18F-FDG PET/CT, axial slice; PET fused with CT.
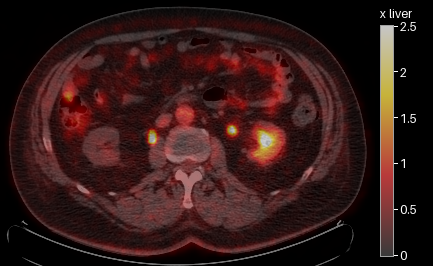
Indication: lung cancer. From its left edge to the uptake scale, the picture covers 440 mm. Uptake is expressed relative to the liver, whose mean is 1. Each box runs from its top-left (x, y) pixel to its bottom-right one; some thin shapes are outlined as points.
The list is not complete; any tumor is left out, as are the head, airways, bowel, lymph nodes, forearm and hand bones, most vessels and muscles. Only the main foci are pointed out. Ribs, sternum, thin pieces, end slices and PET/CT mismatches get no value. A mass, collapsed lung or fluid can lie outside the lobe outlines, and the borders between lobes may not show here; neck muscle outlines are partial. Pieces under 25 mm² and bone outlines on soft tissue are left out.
Abdominal level.
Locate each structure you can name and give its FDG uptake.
On this slice:
Left kidney: (247, 121) to (284, 163); mean uptake 1.3 times the liver's
Right kidney: (82, 127) to (119, 166)
Aorta: (175, 105) to (194, 123); mean uptake 0.9 times the liver's
Inferior vena cava: (155, 113) to (172, 127)
Left deep back muscles: (194, 180) to (258, 225); mean uptake 0.3 times the liver's
Right deep back muscles: (118, 182) to (181, 227); mean uptake 0.3 times the liver's
Left psoas: (211, 140) to (223, 167); mean uptake 0.4 times the liver's
Right psoas: (150, 140) to (164, 168); mean uptake 0.3 times the liver's
Vertebra: (167, 155) to (178, 161) and outline (179, 170) (187, 178) (196, 171) (201, 177) (190, 188) (190, 207) (183, 204) (185, 186) (181, 180) (176, 178) (176, 173)
Right ribs: (44, 139) to (50, 150) and (77, 184) to (87, 193)
Left rib: (302, 167) to (312, 179)
On PET there is increased uptake at (260, 133) to (272, 147), in or next to the left kidney (peak over 2.5 x liver, where the scale ends).
There is also increased uptake at (149, 133) to (154, 142) (peak over 2.5 x liver, where the scale ends), outside the named organs. Uptake is also increased at (229, 127) to (234, 133) (peak over 2.5 x liver, where the scale ends).